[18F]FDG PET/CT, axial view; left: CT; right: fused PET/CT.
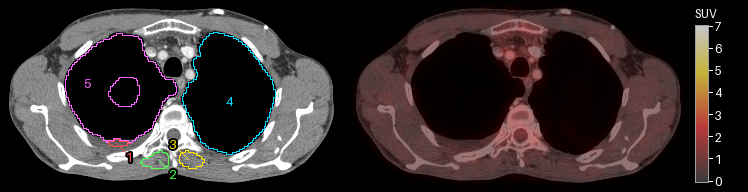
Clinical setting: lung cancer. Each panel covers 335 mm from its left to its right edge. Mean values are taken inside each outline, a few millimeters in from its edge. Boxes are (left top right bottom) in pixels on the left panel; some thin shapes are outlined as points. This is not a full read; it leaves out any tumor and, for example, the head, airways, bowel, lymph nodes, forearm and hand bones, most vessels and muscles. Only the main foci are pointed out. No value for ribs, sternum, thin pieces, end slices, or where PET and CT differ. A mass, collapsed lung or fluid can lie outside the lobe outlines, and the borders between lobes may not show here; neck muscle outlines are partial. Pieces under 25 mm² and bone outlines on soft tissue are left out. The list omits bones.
Thoracic level.
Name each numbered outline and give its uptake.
1: right lower lobe
2: right deep back muscles, SUVmean 0.6
3: left deep back muscles, SUVmean 0.6
4: left upper lobe, SUVmean 0.2
5: right upper lobe, SUVmean 0.1